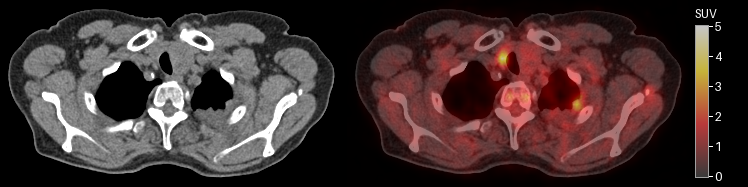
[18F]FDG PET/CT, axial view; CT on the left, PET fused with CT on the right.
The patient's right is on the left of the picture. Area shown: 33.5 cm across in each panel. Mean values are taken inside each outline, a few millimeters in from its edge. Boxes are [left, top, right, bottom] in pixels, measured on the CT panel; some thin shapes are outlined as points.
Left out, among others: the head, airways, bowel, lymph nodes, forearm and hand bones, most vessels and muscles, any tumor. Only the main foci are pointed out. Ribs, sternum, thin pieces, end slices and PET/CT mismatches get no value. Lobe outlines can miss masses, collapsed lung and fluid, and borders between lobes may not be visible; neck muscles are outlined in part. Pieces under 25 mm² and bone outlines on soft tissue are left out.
Level of the thoracic inlet.
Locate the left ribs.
At [220, 72, 233, 83] and [229, 107, 244, 123].
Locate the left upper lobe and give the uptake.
At [192, 73, 230, 109]; SUVmean about 0.9.
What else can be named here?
Right scapula: outline 44,92 54,93 59,99 63,118 96,143 82,135 75,135 71,140 71,149 65,150 65,129 55,106 43,98
Right ribs: [103, 64, 119, 75] and [86, 93, 94, 112] and [111, 121, 133, 131]
Left scapula: outline 290,93 297,95 296,102 280,117 271,137 271,154 263,155 264,140 259,137 223,154 225,149 263,130 271,121 279,100; SUVmean about 1.0
Vertebrae (parts of two levels): [154, 82, 182, 109] and outline 151,108 159,110 166,118 177,112 187,115 170,128 170,148 165,148 163,144 162,127 149,114 and [134, 122, 144, 131]; SUVmean about 1.8
Left deep back muscles: [172, 124, 198, 148]; SUVmean about 0.9
Right thyroid lobe: [152, 44, 170, 65]; no mean, as the focus overlaps it
Left thyroid lobe: [171, 43, 190, 72]; SUVmean about 1.5
Right clavicle: [127, 30, 155, 50]; SUVmean about 0.6
Right deep back muscles: [134, 122, 161, 146]; SUVmean about 0.8
Right upper lobe: [97, 62, 158, 118]; SUVmean about 0.4
Left clavicle: [181, 30, 213, 50]; SUVmean about 0.6
Focal uptake at the edge of the right thyroid lobe, at [151, 51, 160, 64]: peak SUV 4.3 in this picture. There is a focus of increased uptake in the lower neck or upper chest, left of the midline, next to the left upper lobe and a left rib (peak SUV 3.4 in this picture), at [226, 100, 233, 108].